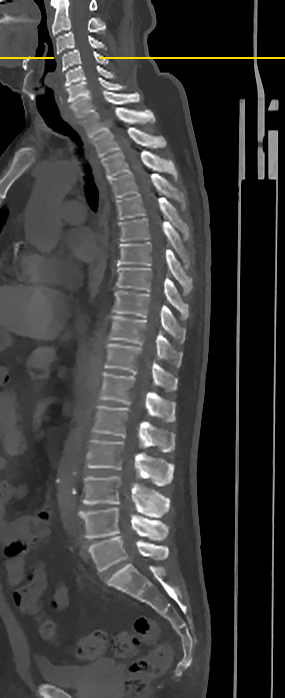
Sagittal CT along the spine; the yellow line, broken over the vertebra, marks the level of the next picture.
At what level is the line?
The line runs through the body of C4.
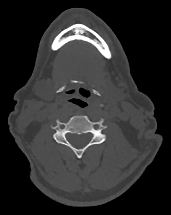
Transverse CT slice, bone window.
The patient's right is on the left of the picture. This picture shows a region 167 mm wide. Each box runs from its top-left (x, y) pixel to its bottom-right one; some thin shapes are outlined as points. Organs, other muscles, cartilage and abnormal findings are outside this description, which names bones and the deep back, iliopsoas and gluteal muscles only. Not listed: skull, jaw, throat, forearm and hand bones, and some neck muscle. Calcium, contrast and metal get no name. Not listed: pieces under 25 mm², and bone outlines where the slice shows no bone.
[{"structure": "C4", "location": "(52, 115) to (106, 158)"}]